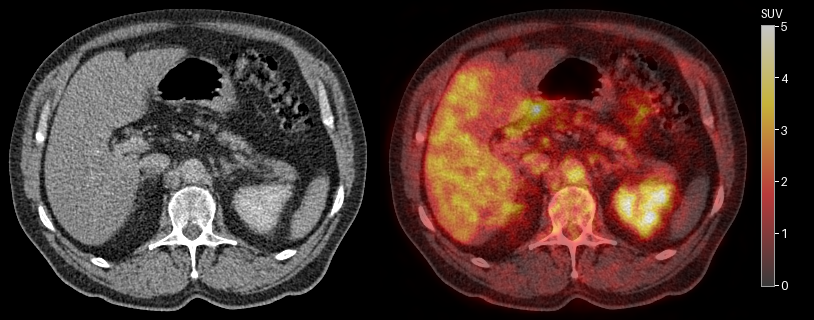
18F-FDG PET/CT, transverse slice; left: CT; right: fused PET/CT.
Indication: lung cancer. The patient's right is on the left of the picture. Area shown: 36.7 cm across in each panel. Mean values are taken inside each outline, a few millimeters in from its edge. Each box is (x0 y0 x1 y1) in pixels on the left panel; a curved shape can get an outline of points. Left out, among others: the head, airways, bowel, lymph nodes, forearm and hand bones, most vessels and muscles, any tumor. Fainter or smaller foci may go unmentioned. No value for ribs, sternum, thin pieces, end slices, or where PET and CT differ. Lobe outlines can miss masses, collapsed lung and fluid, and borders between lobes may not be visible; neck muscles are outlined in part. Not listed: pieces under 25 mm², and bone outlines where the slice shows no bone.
Abdomen.
On this slice:
- Left adrenal: (220 158 241 176)
- Right adrenal: (139 174 156 182)
- Left kidney: (233 183 292 231); mean SUV 3.8, above the liver
- Liver: (45 48 186 244); mean SUV 2.4
- Pancreas: outline 220,131 239,135 252,148 254,157 258,154 263,158 275,158 292,166 296,171 295,179 282,179 261,162 251,161 254,157 246,151 219,141 217,134 and (208 123 216 131) and (194 118 204 124); mean SUV 1.7, below the liver
- Spleen: (291 177 329 239)
- Stomach with its contents: (153 58 236 113); mean SUV 0.5; in or next to it: peak above the display maximum of SUV 5
- Aorta: (180 158 206 182); mean SUV 3.0, above the liver
- IVC: (139 154 169 173); mean SUV 2.1, similar to the liver
- Portal or splenic vein: (113 134 149 156) and (233 154 256 170); mean SUV 1.7, below the liver
- Left paraspinal muscles: (199 246 273 288); mean SUV 0.9
- Right paraspinal muscles: (113 249 189 293); mean SUV 0.8
- Right psoas muscle: (160 215 166 225)
- Vertebra: outline 187,186 206,189 212,195 215,211 210,231 217,237 235,242 197,244 193,259 196,276 191,274 193,260 186,244 174,242 150,248 174,230 168,205 173,195; mean SUV 2.4
- Right ribs: (36 132 42 139) and (39 206 52 228) and (91 259 107 267)
- Left ribs: (325 117 332 125) and (331 186 343 213) and (276 249 295 259)
On PET there is increased uptake at (242 196 253 216) and (260 188 285 225), in or next to the left kidney (highest among them: peak above the display maximum of SUV 5).